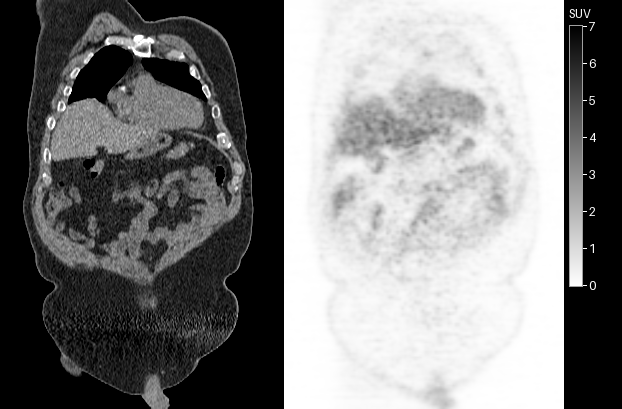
PET/CT with FDG, coronal view; left: CT; right: PET, darker meaning more uptake.
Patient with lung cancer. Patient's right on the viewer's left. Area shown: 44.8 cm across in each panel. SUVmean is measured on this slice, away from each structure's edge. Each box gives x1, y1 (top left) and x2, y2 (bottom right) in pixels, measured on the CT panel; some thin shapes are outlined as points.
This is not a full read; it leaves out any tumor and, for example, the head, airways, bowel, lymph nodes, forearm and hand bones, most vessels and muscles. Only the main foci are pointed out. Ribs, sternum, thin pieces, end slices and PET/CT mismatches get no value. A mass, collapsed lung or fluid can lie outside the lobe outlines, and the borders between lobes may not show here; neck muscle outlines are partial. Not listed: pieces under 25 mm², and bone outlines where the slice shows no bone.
The plane lies in the front part of the trunk.
Outlined structures:
Liver: x1=51 y1=99 x2=157 y2=160; SUVmean about 2.7
Right middle lobe: x1=68 y1=81 x2=111 y2=102; SUVmean about 0.7, well below the liver
Left upper lobe: x1=142 y1=58 x2=205 y2=98; SUVmean about 0.4, well below the liver
Right upper lobe: x1=76 y1=45 x2=130 y2=83; SUVmean about 0.5, well below the liver
Stomach: x1=125 y1=133 x2=170 y2=158; SUVmean about 1.4, below the liver
Myocardium: x1=158 y1=88 x2=202 y2=128; SUVmean about 2.2, below the liver
Right atrium: x1=107 y1=90 x2=126 y2=102
Left ventricle: x1=172 y1=98 x2=198 y2=125; SUVmean about 2.4, similar to the liver
Right ventricle: x1=119 y1=73 x2=179 y2=128; SUVmean about 2.1, below the liver
Sternum: x1=130 y1=36 x2=151 y2=57
Right ribs: x1=105 y1=38 x2=109 y2=44 and x1=84 y1=54 x2=92 y2=63 and x1=70 y1=68 x2=79 y2=76 and x1=64 y1=86 x2=71 y2=95 and x1=57 y1=101 x2=64 y2=110 and x1=48 y1=118 x2=53 y2=128 and x1=44 y1=148 x2=50 y2=160
Left ribs: x1=190 y1=66 x2=200 y2=78 and x1=202 y1=86 x2=209 y2=97 and x1=212 y1=105 x2=218 y2=117